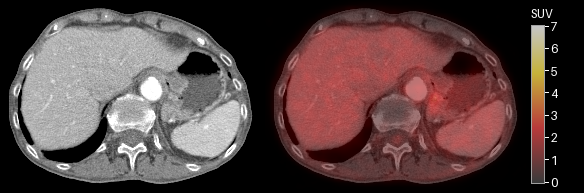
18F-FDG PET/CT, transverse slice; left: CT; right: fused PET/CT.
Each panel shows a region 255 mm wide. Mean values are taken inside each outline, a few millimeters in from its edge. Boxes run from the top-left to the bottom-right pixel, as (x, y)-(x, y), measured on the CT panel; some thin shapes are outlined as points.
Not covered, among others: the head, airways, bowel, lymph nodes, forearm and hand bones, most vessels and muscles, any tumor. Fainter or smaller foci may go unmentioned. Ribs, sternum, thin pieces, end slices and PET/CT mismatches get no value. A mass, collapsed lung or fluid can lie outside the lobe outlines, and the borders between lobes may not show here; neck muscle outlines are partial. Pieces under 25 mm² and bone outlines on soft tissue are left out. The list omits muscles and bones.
Level of the lung bases and upper abdomen.
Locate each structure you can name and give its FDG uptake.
Structures:
Liver: (22, 28)-(187, 147); SUVmean 1.7
Right lower lobe: outline (102, 119) (106, 120) (103, 138) (95, 150) (83, 158) (57, 161) (45, 156) (45, 151) (80, 145) (96, 132) and (19, 113)-(32, 142)
Spleen: (171, 100)-(238, 156); SUVmean 1.6
Stomach: (162, 51)-(224, 121); SUVmean 1.3
Aorta: (141, 80)-(161, 101); SUVmean 1.6
Inferior vena cava: (91, 82)-(113, 99); SUVmean 1.4